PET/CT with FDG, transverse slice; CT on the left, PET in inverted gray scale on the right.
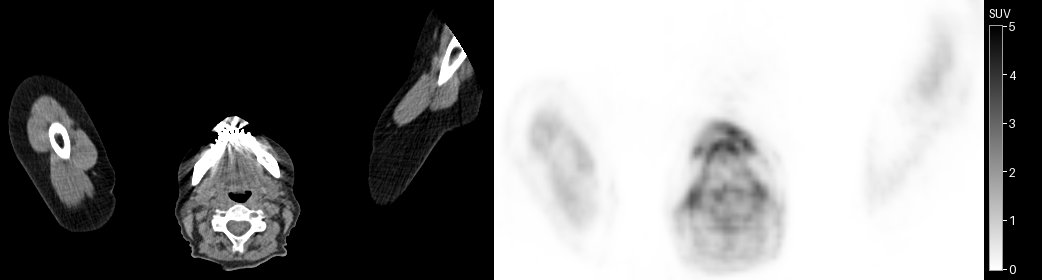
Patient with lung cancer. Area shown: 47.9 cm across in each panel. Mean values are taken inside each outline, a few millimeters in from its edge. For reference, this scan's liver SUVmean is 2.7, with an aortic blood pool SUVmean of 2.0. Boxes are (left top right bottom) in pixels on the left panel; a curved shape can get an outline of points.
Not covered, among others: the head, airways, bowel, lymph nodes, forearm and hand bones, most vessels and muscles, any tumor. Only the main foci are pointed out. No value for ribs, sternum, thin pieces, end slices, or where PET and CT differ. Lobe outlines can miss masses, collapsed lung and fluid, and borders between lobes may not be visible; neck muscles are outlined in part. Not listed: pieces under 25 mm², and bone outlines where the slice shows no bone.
Level of the upper cervical spine.
Structures:
Left humerus: (438 36 464 85); SUVmean 0.9
Right humerus: (49 121 69 157); SUVmean 0.9
Cervical vertebra: (213 204 264 251); SUVmean 1.7